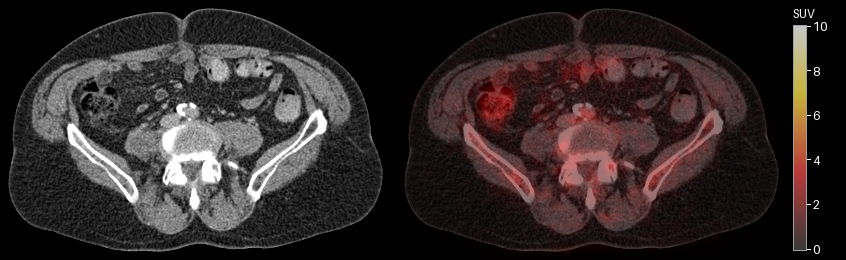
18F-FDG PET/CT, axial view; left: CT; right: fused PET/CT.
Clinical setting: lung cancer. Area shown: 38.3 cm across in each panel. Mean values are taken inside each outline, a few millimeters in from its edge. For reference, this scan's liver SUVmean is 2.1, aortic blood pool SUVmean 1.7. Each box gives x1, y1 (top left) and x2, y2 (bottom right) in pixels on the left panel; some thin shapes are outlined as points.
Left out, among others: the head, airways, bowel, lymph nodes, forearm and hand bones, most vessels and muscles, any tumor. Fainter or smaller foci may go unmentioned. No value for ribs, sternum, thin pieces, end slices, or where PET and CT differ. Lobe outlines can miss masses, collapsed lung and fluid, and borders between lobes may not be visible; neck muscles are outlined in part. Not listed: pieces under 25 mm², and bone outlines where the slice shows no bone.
Lower abdomen, at the iliac crests.
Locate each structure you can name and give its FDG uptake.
Anatomy and uptake:
Left common iliac artery: x1=189 y1=106 x2=197 y2=117
Right common iliac artery: x1=177 y1=103 x2=190 y2=116
Inferior vena cava: x1=168 y1=115 x2=177 y2=120
Left deep back muscles: x1=203 y1=186 x2=247 y2=228; SUVmean 0.9
Right deep back muscles: x1=141 y1=185 x2=188 y2=230; SUVmean 0.8
Left gluteus medius: outline 314,138 319,140 321,147 313,164 284,187 268,193 266,185 283,161; SUVmean 0.9
Right gluteus medius: outline 69,148 77,149 107,172 119,189 117,193 81,173 69,157; SUVmean 0.7
Left psoas: x1=220 y1=121 x2=259 y2=153; SUVmean 0.8
Left iliopsoas: x1=258 y1=148 x2=274 y2=162
Right psoas: x1=126 y1=128 x2=157 y2=157; SUVmean 0.8
Right iliacus: outline 89,140 124,158 127,161 128,170 121,168 105,154 98,151
Left ilium: outline 315,109 321,109 324,115 325,130 315,134 277,165 254,204 248,194 252,175 294,144; SUVmean 1.7
Right ilium: outline 68,123 73,123 95,151 133,180 137,191 133,204 107,171 69,142; SUVmean 1.9
Vertebrae (parts of two levels): x1=163 y1=129 x2=176 y2=147 and outline 201,151 210,151 211,156 219,161 219,179 210,171 203,171 204,159 177,160 179,170 170,175 166,184 163,175 174,155 and x1=228 y1=161 x2=237 y2=168 and x1=171 y1=172 x2=185 y2=184 and x1=203 y1=172 x2=214 y2=180 and x1=189 y1=189 x2=199 y2=208; SUVmean 2.3